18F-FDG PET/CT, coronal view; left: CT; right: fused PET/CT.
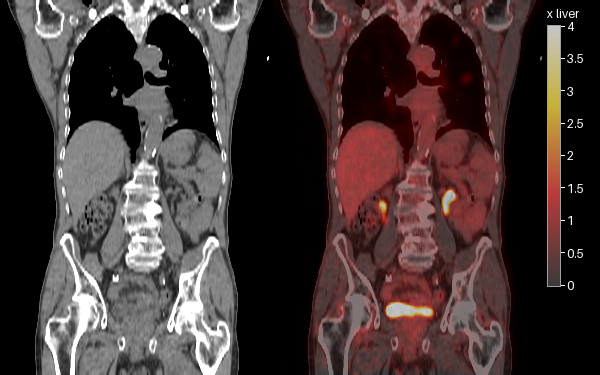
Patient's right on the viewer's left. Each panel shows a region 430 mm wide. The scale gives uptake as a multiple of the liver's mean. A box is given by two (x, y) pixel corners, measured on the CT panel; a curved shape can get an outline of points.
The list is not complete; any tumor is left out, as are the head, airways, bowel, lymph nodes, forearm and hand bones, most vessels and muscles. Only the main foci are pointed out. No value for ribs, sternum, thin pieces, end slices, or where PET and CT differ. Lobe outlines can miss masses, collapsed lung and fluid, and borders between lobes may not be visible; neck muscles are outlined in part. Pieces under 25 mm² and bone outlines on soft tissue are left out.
The plane lies in the middle of the trunk.
Left adrenal at (163, 162)-(168, 171). The right adrenal is at (119, 166)-(124, 177). Bladder (112, 303)-(160, 318): peak above the display maximum of 4 x liver. The left kidney is at (184, 184)-(193, 193) and (179, 206)-(187, 211). The liver is at (63, 122)-(128, 221), here 1.0 times the whole liver's mean. Lower lobe of the left lung at outline (180, 119) (183, 122) (205, 122) (206, 125) (213, 125) (217, 143) (214, 143) (210, 134) (204, 133) (200, 127) (190, 127) (189, 124) (184, 124) (183, 127) (176, 127) and (166, 128)-(172, 133). The lower lobe of the right lung is at outline (122, 78) (121, 86) (117, 86) (116, 83) (112, 84) (109, 96) (121, 97) (123, 106) (135, 109) (140, 136) (133, 158) (133, 150) (128, 143) (125, 128) (117, 127) (116, 124) (111, 124) (110, 121) (103, 121) (102, 118) (90, 118) (89, 121) (77, 124) (69, 136) (70, 116) (75, 116) (80, 109) (86, 109) (87, 106) (93, 106) (94, 103) (102, 103) (109, 96) (108, 84) (112, 84) (113, 81) (121, 81) and (125, 66)-(142, 96), about 0.3 x liver. Middle lobe of the right lung (69, 87)-(108, 115): about 0.2 x liver. Upper lobe of the left lung, (147, 16)-(212, 124), about 0.2 x liver. Upper lobe of the right lung, (69, 16)-(138, 93), about 0.2 x liver. Pancreas at (172, 172)-(193, 180). Spleen (194, 144)-(221, 196) and (173, 131)-(195, 143): about 0.7 x liver. Stomach with its contents, (162, 137)-(190, 165), about 0.8 x liver. Left atrium (133, 91)-(162, 111): about 0.9 x liver. Aorta, (144, 116)-(162, 152) and (144, 47)-(162, 65), about 0.8 x liver. Pulmonary artery at (155, 69)-(165, 77). Left gluteus medius (208, 250)-(231, 318): about 0.3 x liver. Right gluteus medius (41, 250)-(64, 321): about 0.3 x liver. The left gluteus minimus is at (199, 272)-(214, 318), about 0.3 x liver. Right gluteus minimus outline (66, 262) (69, 262) (74, 272) (72, 296) (64, 308) (58, 312) (58, 315) (54, 315) (56, 306) (61, 302) (65, 290): about 0.4 x liver. Left psoas muscle, (161, 197)-(181, 258), about 0.2 x liver. Left iliopsoas muscle: (183, 250)-(201, 271). Right iliopsoas muscle outline (116, 209) (118, 209) (121, 230) (124, 234) (120, 252) (110, 262) (110, 265) (103, 266) (100, 277) (92, 277) (81, 265) (77, 250) (81, 259) (84, 259) (85, 256) (96, 256) (100, 262) (103, 261) (103, 244) (110, 230): about 0.3 x liver. The left iliac bone and acetabulum are at outline (208, 237) (214, 237) (218, 246) (213, 250) (198, 284) (201, 308) (200, 311) (182, 312) (178, 319) (181, 330) (180, 333) (177, 333) (176, 330) (169, 330) (167, 325) (180, 290) (180, 275) (185, 275) (186, 272) (193, 272) (197, 268) (199, 262) (202, 261) (203, 250), about 0.3 x liver. Left ischiopubic ramus: (149, 337)-(156, 352). Right iliac bone and acetabulum outline (64, 234) (70, 234) (75, 258) (80, 262) (82, 268) (96, 281) (105, 306) (105, 327) (101, 327) (101, 319) (92, 305) (81, 305) (80, 302) (75, 302) (73, 299) (76, 290) (75, 275) (69, 259) (63, 252) (62, 247) (59, 246): about 0.3 x liver. Right ischiopubic ramus: (117, 337)-(124, 349). Sacrum, (126, 256)-(158, 271), about 0.6 x liver. Left clavicle at (181, 6)-(187, 15). Right clavicle: (89, 9)-(96, 18). Left femur (177, 306)-(229, 374): about 0.1 x liver. The right femur is at (45, 300)-(99, 374), about 0.2 x liver. The left humerus is at (209, 0)-(239, 30), about 0.1 x liver. Right humerus (36, 0)-(64, 36): about 0.2 x liver. Left scapula at (199, 9)-(203, 15). Right scapula: (70, 16)-(76, 24). The vertebrae (parts of 9 levels) are at (124, 0)-(157, 18) and (126, 16)-(146, 30) and (132, 31)-(143, 40) and (138, 162)-(151, 168) and (131, 172)-(157, 190) and (125, 194)-(154, 205) and (123, 209)-(155, 227) and (127, 225)-(159, 240) and (128, 241)-(163, 258), about 0.6 x liver. Right ribs: outline (112, 3) (114, 3) (115, 6) (118, 6) (118, 8) (112, 8) (111, 11) (107, 12) (107, 15) (105, 15) (104, 18) (101, 18) (100, 21) (97, 21) (95, 24) (98, 16) (102, 16) (103, 12) (105, 12) (108, 6) (111, 6) and (119, 16)-(125, 21) and (77, 34)-(85, 43) and (69, 56)-(72, 65) and (65, 75)-(69, 83) and (64, 94)-(68, 102) and (65, 109)-(69, 118) and (65, 125)-(69, 136) and (60, 147)-(64, 158) and (59, 169)-(61, 177) and (62, 187)-(64, 196) and (66, 206)-(68, 211). Left ribs at outline (163, 0) (165, 3) (167, 3) (168, 6) (170, 6) (171, 9) (174, 9) (176, 15) (179, 16) (179, 18) (176, 18) (175, 15) (171, 15) (170, 11) (165, 11) (165, 9) (161, 8) (160, 5) (157, 5) (157, 3) (162, 3) and (148, 16)-(154, 21) and (189, 28)-(198, 36) and (203, 50)-(207, 58) and (209, 66)-(213, 74) and (211, 81)-(215, 90) and (212, 97)-(216, 105) and (213, 112)-(217, 121) and (216, 131)-(220, 143) and (221, 150)-(225, 161) and (223, 175)-(224, 183) and (218, 197)-(220, 205).
On PET there is increased uptake at (169, 191)-(182, 215), in or next to the left kidney (peak above the display maximum of 4 x liver).
There is also increased uptake at (106, 200)-(113, 211) (peak above the display maximum of 4 x liver).